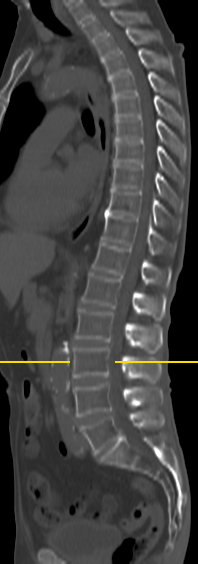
The yellow line on this side view shows where the following axial slice lies.
Level: L3.
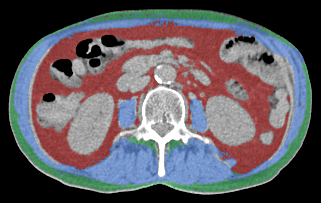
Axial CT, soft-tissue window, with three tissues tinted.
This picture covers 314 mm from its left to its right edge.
Tissue areas on this L3 slice:
Blue: skeletal muscle, 104 cm²
Red: visceral fat, 118 cm²
Green: subcutaneous fat, 45 cm²